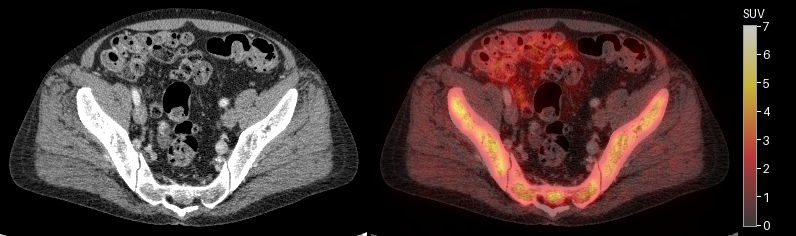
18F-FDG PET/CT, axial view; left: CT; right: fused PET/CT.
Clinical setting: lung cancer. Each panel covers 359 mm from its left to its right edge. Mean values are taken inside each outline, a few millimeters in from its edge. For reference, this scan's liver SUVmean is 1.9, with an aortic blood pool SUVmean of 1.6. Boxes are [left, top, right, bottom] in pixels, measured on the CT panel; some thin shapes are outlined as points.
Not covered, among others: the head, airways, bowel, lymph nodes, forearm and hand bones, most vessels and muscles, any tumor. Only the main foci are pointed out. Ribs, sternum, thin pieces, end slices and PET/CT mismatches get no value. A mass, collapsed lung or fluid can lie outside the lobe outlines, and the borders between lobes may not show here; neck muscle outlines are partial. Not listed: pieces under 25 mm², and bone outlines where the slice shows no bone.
The slice passes through the pelvis.
The left iliac artery is at [219, 98, 228, 106]. Right iliac artery at [132, 89, 139, 105]. The left iliac vein is at [222, 109, 236, 128]. Right iliac vein at [134, 106, 147, 123]. Left gluteus maximus outline 314,157 328,160 328,170 322,176 263,194 238,210 223,210 228,201 257,178: SUVmean 0.8. The right gluteus maximus is at outline 39,152 78,161 105,175 130,192 142,210 128,210 98,194 46,179 35,163, SUVmean 0.9. The left gluteus medius is at outline 317,98 324,101 327,112 324,145 275,167 257,170 279,144 308,122, SUVmean 1.0. Right gluteus medius, outline 45,95 53,100 62,125 108,158 108,167 95,165 73,154 52,153 40,145 40,106, SUVmean 0.9. Left gluteus minimus outline 306,91 312,91 315,100 302,125 268,147 269,141 293,119 300,97: SUVmean 0.8. Right gluteus minimus outline 60,87 70,94 74,111 98,138 99,147 63,119 57,97: SUVmean 1.1. The left iliopsoas is at [234, 74, 296, 126], SUVmean 0.9. Right iliopsoas [71, 71, 130, 123]: SUVmean 0.9. The left ilium is at outline 294,87 298,97 287,125 259,151 238,187 229,190 228,160 240,135 267,117, SUVmean 3.4. Right ilium, outline 80,87 87,87 99,108 127,134 138,160 133,187 129,187 120,176 105,144 80,119 75,100, SUVmean 3.6. Sacrum, outline 139,155 160,186 184,184 205,188 216,179 225,161 228,193 213,207 206,207 199,196 194,196 191,203 198,204 198,207 180,216 161,202 148,202 137,193, SUVmean 3.4.